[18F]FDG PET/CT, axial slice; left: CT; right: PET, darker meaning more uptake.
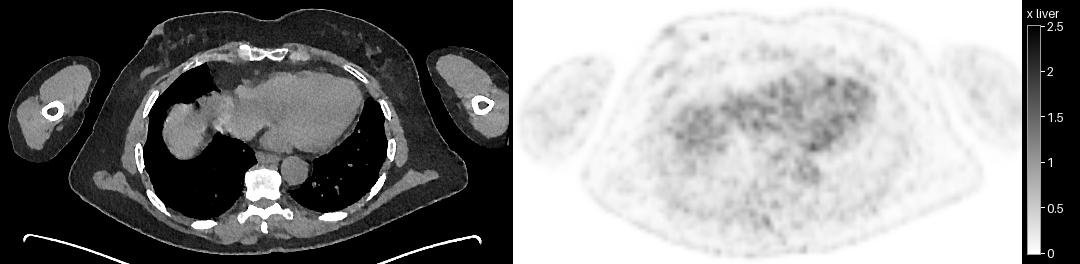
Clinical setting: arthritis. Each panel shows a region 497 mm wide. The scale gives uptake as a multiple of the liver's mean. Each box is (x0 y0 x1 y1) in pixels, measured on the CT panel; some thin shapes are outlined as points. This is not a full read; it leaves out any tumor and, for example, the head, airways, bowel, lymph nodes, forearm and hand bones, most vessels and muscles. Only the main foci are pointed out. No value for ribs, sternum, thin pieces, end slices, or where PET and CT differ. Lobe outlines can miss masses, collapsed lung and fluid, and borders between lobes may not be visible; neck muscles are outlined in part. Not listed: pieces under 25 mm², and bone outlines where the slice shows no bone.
Level of the lung bases and upper abdomen.
Anatomy and uptake:
- Liver: (161 94 237 160); mean uptake on this slice 0.9 times the whole liver's mean
- Left lower lobe: (290 100 387 211); mean uptake 0.2 times the liver's
- Right lower lobe: (143 111 257 219); mean uptake 0.3 times the liver's
- Right middle lobe: (150 63 214 113); mean uptake 0.2 times the liver's
- Myocardium: outline 332,78 353,82 362,95 361,108 330,145 320,149 301,148 298,142 322,138 349,114 354,106 354,90 347,85 328,86 291,112 282,123 278,121 277,113 309,87; mean uptake 0.8 times the liver's
- Left atrium: (268 126 297 146)
- Right atrium: (241 89 270 132); mean uptake 0.8 times the liver's
- Left ventricle: (281 86 354 141); mean uptake 0.9 times the liver's
- Right ventricle: (257 70 333 112); mean uptake 0.8 times the liver's
- Aorta: (281 157 308 185); mean uptake 0.8 times the liver's
- Inferior vena cava: (226 114 257 139)
- Left deep back muscles: (269 215 316 234); mean uptake 0.3 times the liver's
- Right deep back muscles: (217 216 259 238); mean uptake 0.4 times the liver's
- Left humerus: (471 95 495 114); mean uptake 0.1 times the liver's
- Right humerus: (41 101 63 120); mean uptake 0.2 times the liver's
- Sternum: (249 48 286 60)
- Vertebrae (parts of two levels): (245 169 280 200) and (238 204 291 222) and (261 223 267 231); mean uptake 0.5 times the liver's
- Right ribs: (186 61 199 68) and (143 90 157 115) and (135 142 143 171) and (146 190 168 214) and (191 220 219 228)
- Left ribs: (343 66 365 81) and (380 99 390 118) and (388 138 394 160) and (368 173 385 198) and (317 212 347 220)